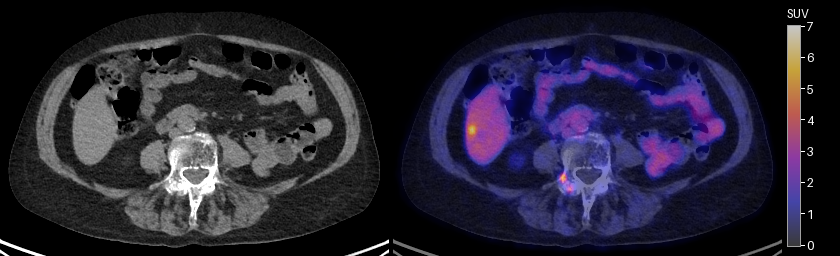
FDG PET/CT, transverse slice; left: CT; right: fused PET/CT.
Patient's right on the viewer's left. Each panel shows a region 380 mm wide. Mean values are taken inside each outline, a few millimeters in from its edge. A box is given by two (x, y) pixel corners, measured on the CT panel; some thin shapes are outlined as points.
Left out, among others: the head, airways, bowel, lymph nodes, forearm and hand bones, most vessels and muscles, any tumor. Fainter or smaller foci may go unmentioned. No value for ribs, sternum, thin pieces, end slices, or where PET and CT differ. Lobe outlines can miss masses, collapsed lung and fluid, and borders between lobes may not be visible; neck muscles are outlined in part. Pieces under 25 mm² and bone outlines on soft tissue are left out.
Abdomen.
| Structure | Location | Uptake |
|---|---|---|
| liver | (72, 85)-(117, 164) | mean SUV 3.0 |
| aorta | (178, 118)-(194, 131) | - |
| IVC | (169, 128)-(180, 137) | - |
| left paraspinal muscles | (201, 192)-(265, 234) | mean SUV 0.7 |
| right paraspinal muscles | (126, 194)-(188, 234) | mean SUV 0.7 |
| left psoas muscle | (221, 139)-(247, 167) | mean SUV 0.8 |
| right psoas muscle | (140, 142)-(165, 172) | mean SUV 0.8 |
| vertebrae (parts of two levels) | outline (200, 134) (207, 136) (216, 146) (216, 168) (223, 182) (216, 182) (211, 192) (202, 195) (194, 224) (191, 224) (191, 205) (185, 185) (171, 192) (160, 184) (150, 187) (170, 174) (171, 152) (183, 145) (186, 137) (196, 139) and (179, 186)-(186, 194) | mean SUV 1.1 |
Further areas of uptake in the abdomen or pelvis: (75, 125)-(82, 134); SUV up to 6.3 here.